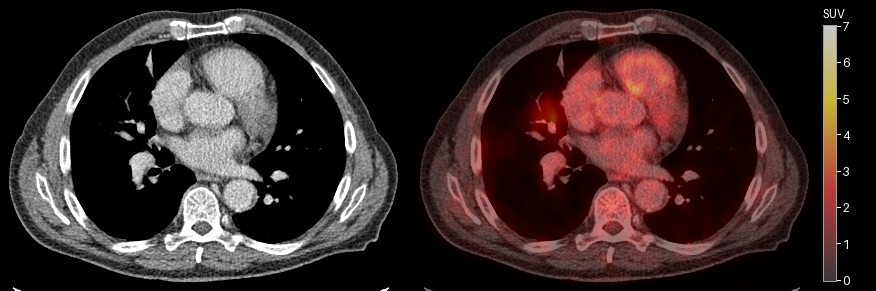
[18F]FDG PET/CT, axial slice; CT on the left, PET fused with CT on the right.
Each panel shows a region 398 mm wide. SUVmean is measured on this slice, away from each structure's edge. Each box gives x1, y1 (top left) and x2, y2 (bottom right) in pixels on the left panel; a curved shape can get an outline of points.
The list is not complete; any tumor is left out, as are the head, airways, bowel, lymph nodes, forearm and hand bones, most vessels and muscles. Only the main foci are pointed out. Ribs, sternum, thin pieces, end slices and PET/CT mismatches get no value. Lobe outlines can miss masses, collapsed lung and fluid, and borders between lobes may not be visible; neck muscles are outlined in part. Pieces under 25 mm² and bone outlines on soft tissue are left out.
Chest.
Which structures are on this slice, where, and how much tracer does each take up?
Lower lobe of the left lung, x1=233 y1=163 x2=336 y2=243, mean SUV 0.6. Lower lobe of the right lung x1=72 y1=159 x2=195 y2=239 and x1=159 y1=151 x2=173 y2=164: mean SUV 0.5. Middle lobe of the right lung, x1=71 y1=42 x2=184 y2=164, mean SUV 0.5. The upper lobe of the left lung is at x1=234 y1=34 x2=344 y2=181, mean SUV 0.4. Upper lobe of the right lung at x1=106 y1=47 x2=155 y2=70 and x1=159 y1=42 x2=178 y2=46. The heart muscle is at x1=236 y1=88 x2=278 y2=133, mean SUV 1.8. The left atrium is at x1=182 y1=127 x2=245 y2=170, mean SUV 1.9. The right atrium is at x1=153 y1=65 x2=188 y2=126, mean SUV 2.2. Right ventricle, x1=200 y1=48 x2=264 y2=96, mean SUV 2.4. Aorta x1=185 y1=91 x2=230 y2=124 and x1=223 y1=179 x2=255 y2=212: mean SUV 1.9. The left paraspinal muscles are at x1=205 y1=244 x2=253 y2=266, mean SUV 0.8. Right paraspinal muscles, x1=149 y1=244 x2=195 y2=266, mean SUV 0.8. Left scapula at outline 362,185 365,186 362,199 348,216 341,221 341,215 348,206 353,193. Right scapula at outline 37,174 45,179 54,206 68,220 68,223 55,213 50,203 39,192 36,183. Sternum at x1=186 y1=23 x2=227 y2=37. The vertebrae (parts of two levels) are at x1=165 y1=188 x2=236 y2=250 and x1=196 y1=247 x2=202 y2=261, mean SUV 2.0. Right ribs at outline 86,73 88,76 87,82 75,109 66,112 69,97 and x1=60 y1=139 x2=70 y2=173 and outline 65,191 68,191 72,196 75,197 78,200 79,206 81,207 82,212 84,213 85,216 84,226 87,229 80,223 79,220 72,213 71,208 69,207 68,202 66,201 and x1=114 y1=240 x2=148 y2=250. Left ribs at x1=313 y1=63 x2=335 y2=93 and x1=345 y1=122 x2=355 y2=153 and x1=334 y1=177 x2=349 y2=209 and x1=222 y1=216 x2=228 y2=226 and outline 235,233 269,245 301,244 285,253 266,252 248,246 244,242 238,242.
A focus of increased uptake lies in the right lung field, at x1=136 y1=111 x2=145 y2=124; SUV up to 3.5 here.